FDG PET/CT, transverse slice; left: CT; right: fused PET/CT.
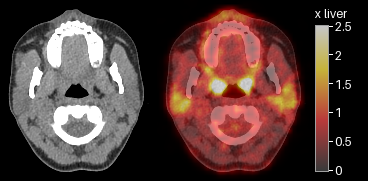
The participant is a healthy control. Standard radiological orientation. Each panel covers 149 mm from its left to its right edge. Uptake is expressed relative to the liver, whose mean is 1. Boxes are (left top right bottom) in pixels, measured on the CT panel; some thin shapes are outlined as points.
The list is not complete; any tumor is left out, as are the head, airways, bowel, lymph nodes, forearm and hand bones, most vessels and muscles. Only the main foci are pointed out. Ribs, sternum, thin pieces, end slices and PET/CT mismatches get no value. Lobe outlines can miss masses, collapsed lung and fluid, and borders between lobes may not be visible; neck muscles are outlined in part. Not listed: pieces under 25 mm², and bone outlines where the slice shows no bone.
Level of the upper cervical spine.
Cervical vertebrae (parts of two levels): outline 92,105 99,108 100,120 104,124 87,143 68,143 55,132 52,127 55,110 65,107 67,120 60,129 72,138 87,136 97,126 88,118 and (71 105 85 118).
A focus of increased uptake lies at the level of the upper neck, right of the midline, in front of the spine, at (47 66 70 94); peak above the display maximum of 2.5 x liver. There is a focus of increased uptake at the level of the upper neck, left of the midline, in front of the spine (peak above the display maximum of 2.5 x liver), at (80 64 102 94). There is a focus of increased uptake at the level of the upper neck, far right of the midline (up to 2.1 x liver), at (15 91 33 112). Focal uptake at the level of the upper neck, far left of the midline, at (111 84 138 110): up to 1.9 x liver. Focal uptake at the level of the upper neck, over 4 cm in front of the spine, near the midline, at (65 12 69 17): up to 1.5 x liver.